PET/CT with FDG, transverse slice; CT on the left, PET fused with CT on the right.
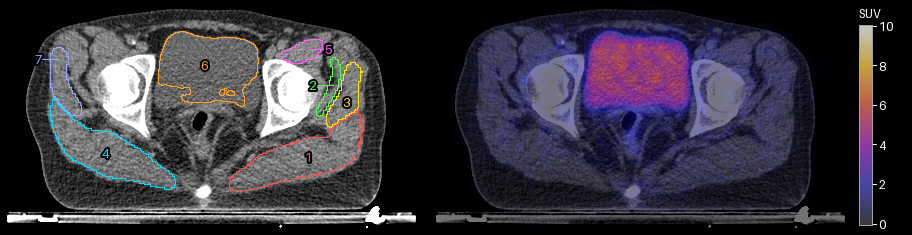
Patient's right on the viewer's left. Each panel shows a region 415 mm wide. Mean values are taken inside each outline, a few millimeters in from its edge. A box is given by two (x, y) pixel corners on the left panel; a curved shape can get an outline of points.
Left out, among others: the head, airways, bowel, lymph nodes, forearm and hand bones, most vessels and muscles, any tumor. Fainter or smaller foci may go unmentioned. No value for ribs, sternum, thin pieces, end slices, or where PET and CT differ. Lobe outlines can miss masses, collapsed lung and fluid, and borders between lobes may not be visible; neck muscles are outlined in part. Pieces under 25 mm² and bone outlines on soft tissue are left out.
The slice passes through the pelvis.
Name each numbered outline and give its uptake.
1: left gluteus maximus, SUVmean about 0.5
2: left gluteus minimus, SUVmean about 0.7
3: left gluteus medius, SUVmean about 0.8
4: right gluteus maximus, SUVmean about 0.5
5: left iliopsoas, SUVmean about 0.8
6: urinary bladder, peak SUV 6.0 in this picture
7: right gluteus medius, SUVmean about 0.8
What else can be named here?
Left external iliac or femoral artery: (278, 39)-(286, 49)
Right external iliac or femoral artery: (127, 36)-(135, 44)
Left external iliac or femoral vein: (266, 45)-(277, 56)
Right external iliac or femoral vein: (136, 40)-(148, 52)
Right gluteus minimus: outline (79, 57) (83, 62) (81, 81) (94, 97) (95, 106) (87, 103) (79, 95) (72, 81) (72, 68)
Right iliopsoas: (95, 31)-(129, 55); SUVmean about 0.8
Left hip bone around the acetabulum: (261, 59)-(309, 136); SUVmean about 0.8
Right hip bone around the acetabulum: (104, 54)-(155, 136); SUVmean about 0.9
Coccyx or lowest sacrum: (196, 185)-(209, 196)
Left femur: (276, 71)-(317, 111); SUVmean about 0.5
Right femur: (97, 62)-(139, 106); SUVmean about 0.4